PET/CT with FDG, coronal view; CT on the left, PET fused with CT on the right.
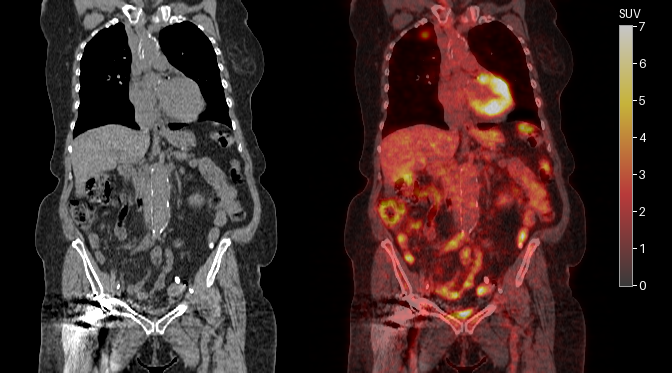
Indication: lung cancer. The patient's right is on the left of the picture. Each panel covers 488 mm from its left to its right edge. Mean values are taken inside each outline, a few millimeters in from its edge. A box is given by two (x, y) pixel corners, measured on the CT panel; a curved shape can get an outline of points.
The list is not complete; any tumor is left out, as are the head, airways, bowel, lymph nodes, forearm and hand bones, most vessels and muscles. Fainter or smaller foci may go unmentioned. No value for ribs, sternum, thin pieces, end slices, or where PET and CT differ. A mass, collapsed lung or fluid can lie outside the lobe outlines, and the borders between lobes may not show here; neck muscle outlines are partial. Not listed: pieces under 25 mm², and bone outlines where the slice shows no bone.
The plane lies in the middle of the trunk.
Bladder (135, 304)-(168, 314): peak above the display maximum of SUV 7. Left kidney at (186, 191)-(204, 205). The liver is at (71, 126)-(149, 198), mean SUV 2.7. The lower lobe of the left lung is at (198, 90)-(231, 126) and (169, 124)-(185, 128), mean SUV 0.4. Lower lobe of the right lung, (73, 90)-(138, 136), mean SUV 0.5. Middle lobe of the right lung (79, 66)-(128, 96): mean SUV 0.6. The upper lobe of the left lung is at (160, 22)-(222, 96), mean SUV 0.6. Upper lobe of the right lung, (80, 22)-(129, 68), mean SUV 0.5. Pancreas (174, 152)-(193, 158) and (132, 172)-(141, 185): mean SUV 2.8. Stomach with its contents (162, 131)-(195, 147): mean SUV 3.2. The heart muscle is at outline (177, 75) (182, 75) (196, 82) (203, 97) (203, 110) (199, 112) (197, 117) (189, 121) (177, 121) (167, 117) (160, 108) (161, 101) (167, 111) (180, 116) (190, 114) (197, 108) (198, 99) (192, 86) (187, 81) (169, 80), mean SUV 3.8. The left atrium is at (157, 82)-(165, 98). Right atrium, (129, 82)-(155, 115), mean SUV 2.0. The left ventricle is at (161, 81)-(197, 115), mean SUV 4.5. The aorta is at (150, 161)-(168, 228) and (141, 37)-(157, 70), mean SUV 2.2. Left external iliac or femoral artery: (188, 283)-(192, 291). The right iliac artery is at outline (153, 229) (160, 229) (159, 235) (154, 239) (151, 239) (147, 246) (139, 248) (138, 250) (136, 247) (139, 245) (139, 242) (144, 236) (150, 236). The right external iliac artery is at (116, 283)-(119, 288). Left external iliac or femoral vein: (185, 291)-(190, 299). Right external iliac or femoral vein: (116, 289)-(119, 295). The IVC is at (135, 109)-(152, 141) and (143, 174)-(151, 220) and (138, 152)-(143, 158), mean SUV 1.6. Portal or splenic vein at (116, 154)-(129, 160). Pulmonary artery, (151, 54)-(166, 68), mean SUV 2.0. The left gluteus medius is at (228, 253)-(236, 280). Right gluteus medius (61, 255)-(75, 293): mean SUV 1.0. Left gluteus minimus (218, 257)-(229, 286): mean SUV 1.0. Right gluteus minimus, (73, 249)-(87, 291), mean SUV 0.9. Left iliopsoas muscle, (192, 247)-(220, 325), mean SUV 1.2. Right iliopsoas muscle, outline (89, 255) (101, 270) (108, 274) (113, 274) (114, 288) (111, 293) (106, 293) (104, 290) (90, 263), mean SUV 1.4. Left pubis outline (185, 302) (189, 303) (184, 312) (169, 321) (161, 335) (156, 333) (155, 322) (170, 313) (179, 304) (184, 304): mean SUV 2.5. Left iliac bone, outline (222, 238) (229, 238) (230, 243) (221, 253) (218, 269) (210, 286) (207, 288) (207, 274) (215, 261) (216, 251), mean SUV 2.1. The right pelvic bone is at outline (76, 238) (79, 238) (82, 242) (85, 254) (104, 293) (118, 298) (135, 313) (152, 322) (151, 333) (146, 335) (143, 328) (128, 316) (120, 316) (119, 314) (108, 314) (104, 318) (94, 318) (92, 316) (90, 312) (92, 306) (97, 304) (90, 297) (92, 285) (86, 275) (83, 259) (78, 249) (72, 245) (73, 240), mean SUV 1.9. The left clavicle is at (161, 6)-(169, 21), mean SUV 1.7. Right clavicle, (123, 6)-(140, 23), mean SUV 1.7. The right femur is at (98, 306)-(103, 316). Sternum: (154, 17)-(158, 21). The right ribs are at (105, 19)-(117, 27) and (92, 30)-(96, 35) and (80, 41)-(85, 48) and (76, 54)-(81, 59) and (76, 69)-(79, 74) and (76, 84)-(79, 91) and (75, 101)-(78, 108) and (71, 122)-(74, 128) and (68, 146)-(71, 151) and (69, 172)-(71, 177). Left ribs: (172, 15)-(185, 21) and (198, 24)-(203, 29) and (209, 37)-(214, 42) and (215, 47)-(220, 53) and (218, 64)-(222, 70) and (221, 79)-(226, 87) and (226, 97)-(230, 106) and (232, 120)-(234, 128) and (238, 144)-(241, 151).
Focal uptake in the chest, left of the midline, next to the lower lobe of the left lung, at (210, 124)-(222, 132): SUV up to 6.3 here. Focal uptake in the right iliac artery, at (140, 240)-(146, 245): SUV up to 5.2 here. There is a focus of increased uptake in the right common iliac artery (SUV up to 4.5 here), at (149, 232)-(152, 239). There is a focus of increased uptake in the right lung field, in or next to the upper lobe of the right lung (SUV up to 4.2 here), at (113, 34)-(117, 36).
There is also increased uptake at (210, 231)-(215, 243), (168, 287)-(176, 293), (142, 292)-(149, 297) and (80, 216)-(89, 222) (highest among them: peak above the display maximum of SUV 7), outside the named organs. Uptake is also increased at (92, 172)-(102, 183) and (71, 201)-(84, 218) (highest among them: SUV up to 5.5 here).